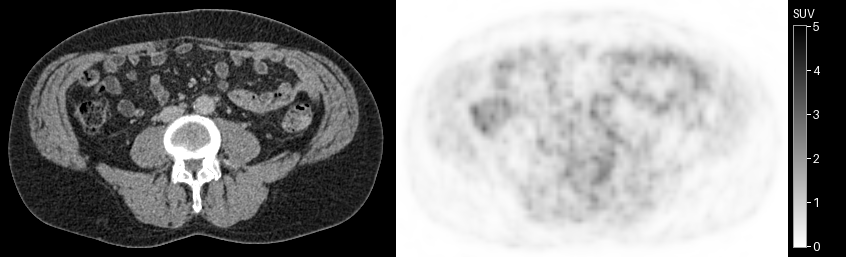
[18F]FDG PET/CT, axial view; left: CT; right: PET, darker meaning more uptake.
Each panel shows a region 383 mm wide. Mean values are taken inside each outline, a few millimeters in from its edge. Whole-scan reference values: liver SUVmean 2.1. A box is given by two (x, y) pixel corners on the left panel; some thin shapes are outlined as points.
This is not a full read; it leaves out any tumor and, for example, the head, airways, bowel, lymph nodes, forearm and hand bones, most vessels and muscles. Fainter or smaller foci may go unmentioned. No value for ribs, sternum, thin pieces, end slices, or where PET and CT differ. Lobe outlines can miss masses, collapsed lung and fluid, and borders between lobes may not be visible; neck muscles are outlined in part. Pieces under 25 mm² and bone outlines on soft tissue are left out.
Abdominal level.
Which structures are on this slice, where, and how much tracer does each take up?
Aorta, (194, 94)-(214, 113), SUVmean about 1.4, below the liver. The inferior vena cava is at (160, 105)-(183, 121), SUVmean about 1.1, below the liver. Left deep back muscles, (204, 174)-(263, 224), SUVmean about 0.9. Right deep back muscles, (124, 181)-(188, 224), SUVmean about 0.9. Left psoas (218, 121)-(257, 161): SUVmean about 1.0. The right psoas is at (134, 127)-(163, 166), SUVmean about 1.0. The vertebrae (parts of two levels) are at (164, 116)-(220, 181) and outline (201, 168) (207, 168) (213, 174) (213, 178) (199, 185) (200, 207) (199, 210) (195, 210) (194, 188) (187, 181) (178, 181) (178, 174) (181, 170) (187, 171) (190, 173) (191, 181) (196, 181) (199, 185) (198, 171), SUVmean about 1.9.